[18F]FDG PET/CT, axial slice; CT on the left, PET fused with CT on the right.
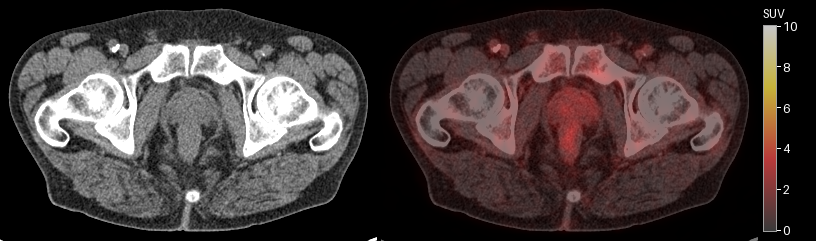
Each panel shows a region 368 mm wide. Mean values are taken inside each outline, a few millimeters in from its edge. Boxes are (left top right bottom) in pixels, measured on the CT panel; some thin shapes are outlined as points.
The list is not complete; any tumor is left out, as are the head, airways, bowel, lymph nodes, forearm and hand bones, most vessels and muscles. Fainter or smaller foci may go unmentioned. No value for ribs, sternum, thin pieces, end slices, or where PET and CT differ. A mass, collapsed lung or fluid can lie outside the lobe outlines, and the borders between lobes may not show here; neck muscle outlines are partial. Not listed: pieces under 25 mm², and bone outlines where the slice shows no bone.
The slice passes through the pelvis.
Left femoral artery at (262 44 272 55). Right femoral artery at (108 39 118 51). Left femoral vein: (253 50 263 58). Right femoral vein at (119 44 127 54). The left gluteus maximus is at (214 155 330 215), mean SUV 0.6. The right gluteus maximus is at (50 153 163 215), mean SUV 0.6. The left iliopsoas muscle is at (276 53 314 88), mean SUV 0.7. The right iliopsoas muscle is at (71 47 106 71), mean SUV 0.6. Left acetabulum, ischium and pubis, outline 199,46 221,46 223,54 233,64 253,75 263,76 260,86 253,92 250,108 253,112 260,110 284,126 286,132 278,140 253,154 244,155 245,118 241,87 235,80 219,83 201,74 191,74 194,50, mean SUV 1.5. Right acetabulum, ischium and pubis, outline 167,44 186,47 189,53 186,74 156,81 145,69 138,76 132,127 133,151 127,154 96,131 96,121 112,116 122,107 128,108 130,101 122,78 150,66, mean SUV 1.4. The coccyx or lowest sacrum is at (185 190 198 202). Left femur, (257 76 342 150), mean SUV 0.6. Right femur, (35 73 123 145), mean SUV 0.6.